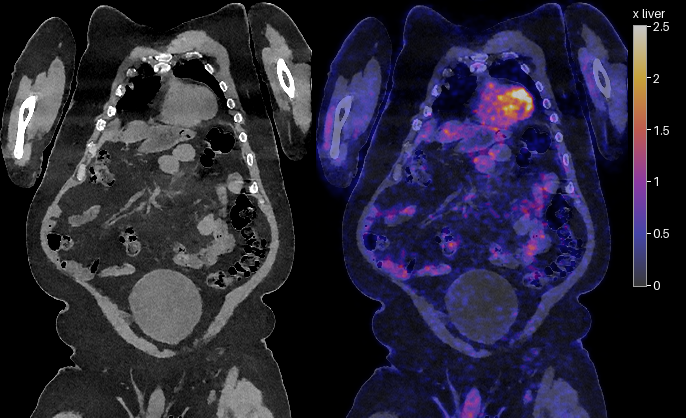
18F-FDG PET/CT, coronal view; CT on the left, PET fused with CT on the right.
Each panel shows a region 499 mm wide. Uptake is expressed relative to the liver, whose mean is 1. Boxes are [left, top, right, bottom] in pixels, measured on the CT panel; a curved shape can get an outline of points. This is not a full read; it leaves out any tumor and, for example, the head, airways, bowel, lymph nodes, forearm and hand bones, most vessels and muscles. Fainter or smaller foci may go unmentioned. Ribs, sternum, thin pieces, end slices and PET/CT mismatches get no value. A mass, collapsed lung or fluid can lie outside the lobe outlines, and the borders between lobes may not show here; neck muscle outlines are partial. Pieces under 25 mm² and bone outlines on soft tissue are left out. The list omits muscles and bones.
The plane lies in the front part of the trunk.
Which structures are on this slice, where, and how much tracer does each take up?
Bladder, [130, 272, 201, 347], up to 0.9 x liver. The liver is at [121, 120, 165, 142] and [96, 116, 120, 147], mean uptake on this slice 0.9 times the whole liver's mean. The middle lobe of the right lung is at [115, 85, 157, 108], about 0.2 x liver. Upper lobe of the left lung, outline 193,58 201,60 207,70 217,79 225,98 220,97 202,79 185,74 175,74 175,66, about 0.2 x liver. Upper lobe of the right lung at [133, 75, 159, 85]. The stomach with its contents is at [138, 125, 195, 153], about 0.6 x liver. Heart muscle [188, 86, 217, 119]: peak above the display maximum of 2.5 x liver. Left ventricle [195, 93, 212, 114]: about 1.5 x liver. Right ventricle, [160, 80, 196, 124], about 1.1 x liver.